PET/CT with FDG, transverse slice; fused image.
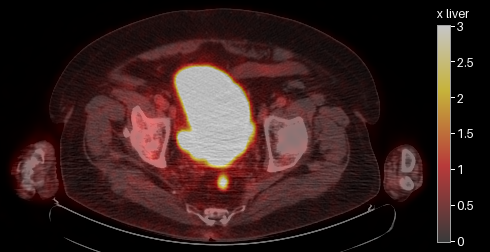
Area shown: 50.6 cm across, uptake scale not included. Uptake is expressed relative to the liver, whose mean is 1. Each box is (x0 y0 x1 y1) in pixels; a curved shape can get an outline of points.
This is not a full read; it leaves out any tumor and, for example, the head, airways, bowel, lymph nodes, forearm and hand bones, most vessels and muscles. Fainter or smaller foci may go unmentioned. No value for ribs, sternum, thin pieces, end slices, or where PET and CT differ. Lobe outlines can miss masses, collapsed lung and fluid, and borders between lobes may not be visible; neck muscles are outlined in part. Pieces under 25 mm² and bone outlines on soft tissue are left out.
The slice passes through the pelvis.
The bladder is at (174 65 251 137), peak above the display maximum of 3 x liver. Left external iliac or femoral artery at (275 97 285 106). The right external iliac or femoral artery is at (154 95 163 104). The left external iliac or femoral vein is at (258 109 266 121). The right external iliac or femoral vein is at (160 100 168 109). Left gluteus maximus (245 168 340 219): about 0.3 x liver. Right gluteus maximus (99 161 186 220): about 0.4 x liver. Left gluteus medius (310 124 344 169): about 0.3 x liver. Right gluteus medius, (85 110 122 160), about 0.3 x liver. The left gluteus minimus is at outline 318,118 325,122 323,133 311,157 304,161 303,158 312,139. The right gluteus minimus is at outline 114,107 120,109 122,132 136,155 125,149 113,130 110,112. Left iliopsoas muscle, (277 98 317 117), about 0.3 x liver. Right iliopsoas muscle, (122 92 161 118), about 0.6 x liver. The left iliac bone and acetabulum are at (264 116 306 171), about 0.3 x liver. Right pelvic bone, (129 106 169 167), about 0.8 x liver. Sacrum (186 205 244 224): about 0.4 x liver. The left femur is at (283 132 297 146).
On PET there is increased uptake at (175 66 254 164), in or next to the bladder (peak above the display maximum of 3 x liver).
There is also increased uptake at (219 176 227 187) (peak above the display maximum of 3 x liver), outside the named organs. Uptake is also increased at (204 158 226 166) (peak above the display maximum of 3 x liver).